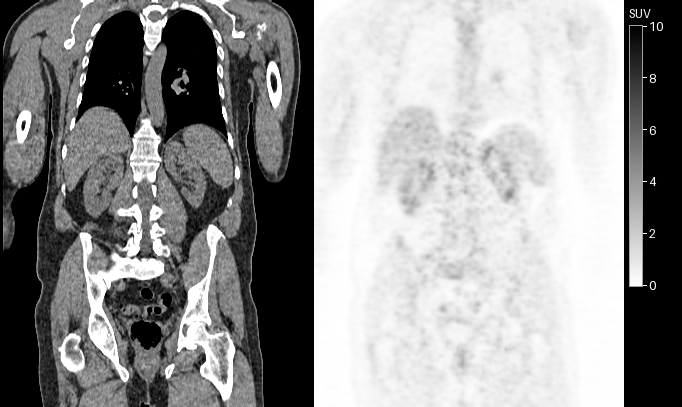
18F-FDG PET/CT, coronal view; CT on the left, PET in inverted gray scale on the right.
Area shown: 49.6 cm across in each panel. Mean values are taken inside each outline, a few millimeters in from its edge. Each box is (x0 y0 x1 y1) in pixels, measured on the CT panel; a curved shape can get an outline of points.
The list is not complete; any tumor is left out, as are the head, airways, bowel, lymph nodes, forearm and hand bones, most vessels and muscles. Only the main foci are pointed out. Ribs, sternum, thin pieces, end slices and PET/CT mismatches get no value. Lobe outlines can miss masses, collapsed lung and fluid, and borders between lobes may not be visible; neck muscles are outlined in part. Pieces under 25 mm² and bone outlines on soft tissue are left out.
The plane lies in the back part of the trunk.
Left kidney (164 141 205 207): SUVmean 2.5, above the liver. Right kidney (84 156 123 217): SUVmean 2.4, above the liver. The liver is at (63 107 128 190), SUVmean 1.8. Left lower lobe (161 56 226 140): SUVmean 0.5, well below the liver. Right lower lobe, (77 51 142 136), SUVmean 0.5, well below the liver. The left upper lobe is at (161 11 216 80), SUVmean 0.4, well below the liver. Right upper lobe, (88 11 142 65), SUVmean 0.4, well below the liver. Spleen, (183 126 231 187), SUVmean 1.4, below the liver. Aorta, (145 45 167 127), SUVmean 1.4, below the liver. The left iliac vein is at (162 272 175 280). Pulmonary artery at (183 71 188 80). Left deep back muscles at (159 0 175 7). Right deep back muscles, (132 0 149 8), SUVmean 1.3. Right gluteus maximus at (53 306 55 318). Left gluteus medius (216 240 240 325): SUVmean 0.8. The right gluteus medius is at (54 238 81 335), SUVmean 0.7. Left gluteus minimus, (208 278 222 327), SUVmean 0.8. Right gluteus minimus at (77 293 87 331). The left psoas is at (159 167 184 241), SUVmean 0.8. Left iliopsoas, (184 240 207 286), SUVmean 0.8. Right psoas, (112 167 130 209), SUVmean 0.9. The right iliacus is at (92 242 101 269). Left ilium and acetabulum outline 209,225 214,225 224,236 220,235 217,240 216,252 210,272 210,282 207,287 206,310 210,323 192,325 188,330 188,335 195,346 193,348 184,346 178,352 179,326 188,305 188,293 193,285 203,277 208,267 211,251 208,247 206,233: SUVmean 1.1. Left inferior pubic (ischiopubic) ramus and ischium: (165 364 172 378). The right ilium, acetabulum and ischium are at outline 79,233 89,234 91,248 88,255 88,269 92,274 97,274 98,272 102,274 105,290 101,300 101,308 114,334 117,363 128,371 127,380 122,380 115,362 108,355 101,352 89,337 88,319 91,309 84,275 82,244, SUVmean 1.1. Sacrum (104 253 163 282): SUVmean 1.9. The left femur is at (187 323 234 400), SUVmean 0.7. The right femur is at (59 334 83 372), SUVmean 0.4. Left humerus, (267 62 280 108) and (261 23 265 31), SUVmean 0.5. Right humerus (16 109 30 142): SUVmean 0.6. The left scapula is at outline 204,0 228,0 224,2 222,7 230,15 233,15 234,27 239,32 240,30 242,32 242,37 232,37 233,24 231,17 214,3. Right scapula, outline 77,0 94,1 91,1 81,9 80,16 75,21 72,30 73,44 71,48 67,50 64,43 71,37 71,26 82,7 81,2, SUVmean 0.8. Vertebrae (parts of 11 levels), (151 0 156 3) and (168 2 177 8) and (143 6 166 12) and (145 21 160 38) and (143 38 159 50) and (137 122 155 138) and (131 139 158 158) and (131 161 158 181) and (132 186 136 196) and (152 186 155 194) and outline 133,204 137,204 140,212 139,230 137,226 138,221 133,215 120,215 118,213 120,208 127,210 and (150 204 160 218) and (128 223 141 243) and (150 223 163 237) and (116 238 138 252) and (153 238 168 256), SUVmean 2.0. Right ribs: (140 15 144 25) and (91 24 98 37) and (85 39 91 52) and (82 56 87 68) and (80 73 84 85) and (77 94 81 106) and (70 118 74 130) and (62 144 64 157) and (61 186 64 194). The left ribs are at outline 181,4 185,4 186,6 194,6 195,8 201,9 210,19 210,22 208,22 202,14 199,14 194,10 190,10 189,8 180,7 and (162 17 166 27) and (213 30 221 42) and (218 47 222 59) and (218 66 222 78) and (218 84 222 97) and (222 107 226 123) and (227 133 231 147) and (236 167 238 177) and (227 199 231 205).
On PET there is increased uptake at (172 148 176 153) and (192 191 197 198), in or next to the left kidney (brightest of these: peak SUV 4.7 in this picture).